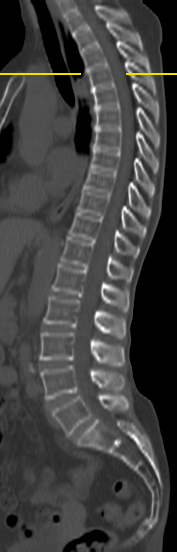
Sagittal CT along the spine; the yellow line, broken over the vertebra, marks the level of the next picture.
The slice is at T4.
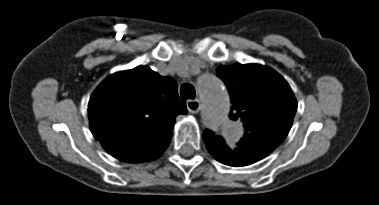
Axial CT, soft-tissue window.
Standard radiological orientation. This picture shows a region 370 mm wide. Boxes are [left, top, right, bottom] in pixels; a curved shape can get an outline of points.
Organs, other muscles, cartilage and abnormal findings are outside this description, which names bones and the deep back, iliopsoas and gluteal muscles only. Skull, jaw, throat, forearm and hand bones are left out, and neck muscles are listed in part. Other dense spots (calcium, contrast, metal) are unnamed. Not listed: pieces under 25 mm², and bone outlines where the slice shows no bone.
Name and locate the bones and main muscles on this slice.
| Structure | Location |
|---|---|
| T4 vertebra | [175, 117, 199, 148] and [169, 155, 202, 182] |
| left 1st rib | [238, 52, 263, 64] |
| left 2nd rib | [284, 75, 296, 91] |
| left 3rd rib | [298, 102, 303, 113] |
| left 4th rib | [287, 123, 297, 141] |
| left 5th rib | outline 273,154 276,156 268,165 260,170 246,173 220,171 213,163 236,168 260,162 |
| right 1st rib | [110, 57, 143, 73] |
| right 2nd rib | [81, 95, 89, 114] |
| right 3rd rib | [84, 128, 92, 142] |
| right 4th rib | [99, 152, 119, 167] |
| sternum | [196, 39, 211, 51] and [172, 43, 181, 52] |
| left clavicle | [206, 42, 229, 60] |
| right clavicle | [150, 42, 173, 59] |
| left scapula | outline 313,122 320,123 321,127 308,134 305,145 296,156 287,164 278,167 269,182 254,185 262,177 294,156 303,144 308,128 |
| right scapula | outline 60,123 68,128 75,147 81,153 106,171 115,173 123,183 107,181 99,167 89,162 72,147 69,136 63,130 54,129 53,126 |
| left deep back muscles | [192, 165, 215, 181] |
| right deep back muscles | [156, 165, 182, 181] |